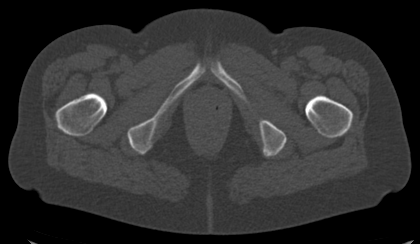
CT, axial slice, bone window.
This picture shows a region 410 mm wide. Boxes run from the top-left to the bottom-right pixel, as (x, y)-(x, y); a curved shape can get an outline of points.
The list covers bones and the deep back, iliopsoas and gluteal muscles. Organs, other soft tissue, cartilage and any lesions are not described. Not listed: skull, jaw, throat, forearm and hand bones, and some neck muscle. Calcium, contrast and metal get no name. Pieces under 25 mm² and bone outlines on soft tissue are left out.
Pelvis.
[{"structure": "left ischium", "location": "(257, 118)-(285, 156)"}, {"structure": "left pubic bone", "location": "outline (216, 60) (241, 86) (252, 111) (211, 71) (211, 63)"}, {"structure": "right ischium and pubic bone", "location": "outline (197, 63) (204, 66) (204, 71) (161, 115) (152, 137) (152, 147) (142, 154) (134, 150) (129, 144) (128, 129) (152, 118) (174, 86) (187, 77)"}, {"structure": "left femur", "location": "(305, 95)-(353, 138)"}, {"structure": "right femur", "location": "(55, 92)-(107, 136)"}, {"structure": "left gluteus maximus", "location": "(233, 141)-(361, 202)"}, {"structure": "right gluteus maximus", "location": "(49, 137)-(185, 199)"}, {"structure": "left iliopsoas", "location": "(305, 80)-(322, 96)"}, {"structure": "right iliopsoas", "location": "(91, 75)-(107, 93)"}]